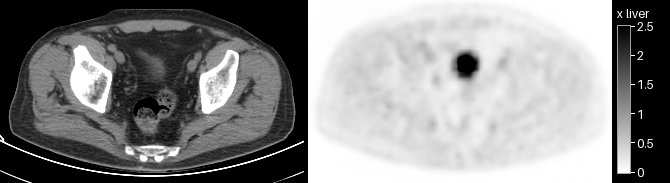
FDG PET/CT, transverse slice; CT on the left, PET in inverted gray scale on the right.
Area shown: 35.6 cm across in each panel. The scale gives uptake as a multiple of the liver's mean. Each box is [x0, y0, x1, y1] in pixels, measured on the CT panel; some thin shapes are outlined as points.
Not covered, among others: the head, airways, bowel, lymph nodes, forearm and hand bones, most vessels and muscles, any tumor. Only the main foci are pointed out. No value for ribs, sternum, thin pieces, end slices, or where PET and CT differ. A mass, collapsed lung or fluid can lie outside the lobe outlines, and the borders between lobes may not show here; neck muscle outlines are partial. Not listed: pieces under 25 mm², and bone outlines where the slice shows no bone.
Pelvic level.
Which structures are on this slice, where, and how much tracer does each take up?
Outlined structures:
Left external iliac artery: [194, 52, 201, 61]
Right external iliac or femoral artery: [108, 45, 115, 51]
Left external iliac vein: [187, 60, 196, 71]
Right external iliac vein: [114, 51, 124, 63]
Left gluteus maximus: [183, 115, 270, 156]; mean uptake 0.3 times the liver's
Right gluteus maximus: [37, 108, 123, 155]; mean uptake 0.3 times the liver's
Left gluteus medius: [222, 59, 277, 119]; mean uptake 0.4 times the liver's
Right gluteus medius: [29, 55, 62, 112]; mean uptake 0.4 times the liver's
Left gluteus minimus: outline 248,56 254,59 248,82 237,100 226,108 238,81 242,60; mean uptake 0.3 times the liver's
Right gluteus minimus: [54, 51, 79, 103]; mean uptake 0.4 times the liver's
Left iliopsoas: [201, 39, 242, 70]; mean uptake 0.4 times the liver's
Right iliopsoas: [69, 35, 112, 68]; mean uptake 0.5 times the liver's
Left ilium: [200, 51, 238, 113]; mean uptake 0.3 times the liver's
Right ilium and acetabulum: [71, 46, 111, 112]; mean uptake 0.3 times the liver's
Sacrum: [125, 146, 178, 160]; mean uptake 0.2 times the liver's
There is increased uptake at [149, 54, 168, 76] (peak over 2.5 x liver, where the scale ends).